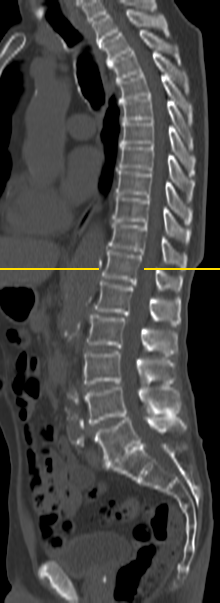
The yellow line on this side view shows where the following axial slice lies.
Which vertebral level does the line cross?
The slice is at T12.
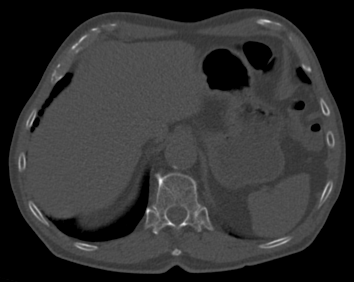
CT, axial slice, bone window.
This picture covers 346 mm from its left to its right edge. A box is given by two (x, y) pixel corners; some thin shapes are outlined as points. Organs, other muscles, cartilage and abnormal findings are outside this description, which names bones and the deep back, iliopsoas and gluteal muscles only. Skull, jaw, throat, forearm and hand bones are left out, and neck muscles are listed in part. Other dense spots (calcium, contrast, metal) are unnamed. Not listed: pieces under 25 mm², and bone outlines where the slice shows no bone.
Part of T11 at (172, 249)-(180, 254). The T12 vertebra is at (153, 172)-(200, 233). Left 8th rib: (320, 98)-(328, 114). The left 9th rib is at (326, 131)-(334, 147). Left 10th rib at (318, 180)-(332, 207). Left 11th rib at (260, 237)-(291, 247). Left 12th rib: (200, 208)-(212, 230). Right 7th rib: (52, 71)-(62, 80). Right 8th rib: (26, 109)-(35, 127). The right 9th rib is at (18, 152)-(25, 170). Right 10th rib at (29, 200)-(48, 225). Right 11th rib at (73, 242)-(97, 250). Right 12th rib: (145, 208)-(154, 227). The left deep back muscles are at (183, 232)-(248, 259). Right deep back muscles: (107, 232)-(171, 259).